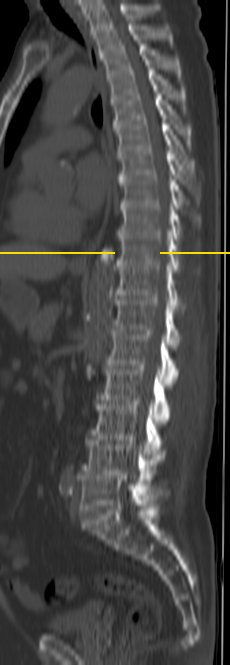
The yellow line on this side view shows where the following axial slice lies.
The line runs through the body of T10.
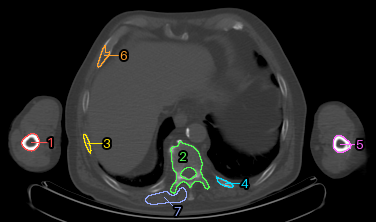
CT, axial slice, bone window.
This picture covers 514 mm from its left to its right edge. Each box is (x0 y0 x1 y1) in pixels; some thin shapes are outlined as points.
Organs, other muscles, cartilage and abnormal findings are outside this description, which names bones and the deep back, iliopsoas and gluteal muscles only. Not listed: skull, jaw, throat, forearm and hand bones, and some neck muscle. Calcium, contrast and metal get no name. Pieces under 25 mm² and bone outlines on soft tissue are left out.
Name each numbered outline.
1: right humerus
2: T10
3: right rib 8
4: left rib 10
5: left humerus
6: right rib 6
7: right paraspinal muscles
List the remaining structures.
Part of T9: (189 194 192 199)
Left rib 7: (277 75 286 96)
Left rib 8: (282 119 287 138)
Left rib 9: (253 164 275 185)
Right rib 7: (83 91 87 111)
Right rib 9: (103 175 126 192)
Right rib 10: (150 181 163 191)
Left paraspinal muscles: (195 187 231 200)